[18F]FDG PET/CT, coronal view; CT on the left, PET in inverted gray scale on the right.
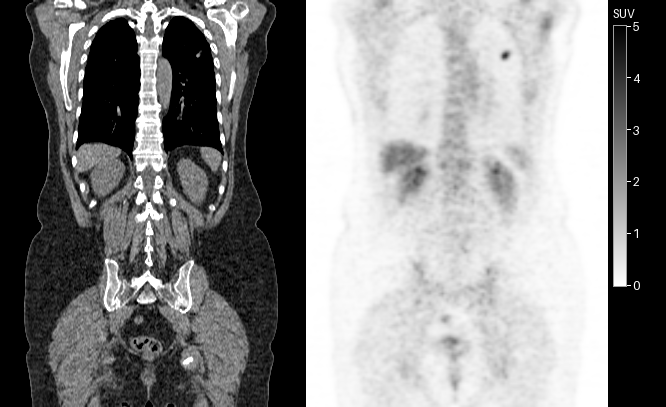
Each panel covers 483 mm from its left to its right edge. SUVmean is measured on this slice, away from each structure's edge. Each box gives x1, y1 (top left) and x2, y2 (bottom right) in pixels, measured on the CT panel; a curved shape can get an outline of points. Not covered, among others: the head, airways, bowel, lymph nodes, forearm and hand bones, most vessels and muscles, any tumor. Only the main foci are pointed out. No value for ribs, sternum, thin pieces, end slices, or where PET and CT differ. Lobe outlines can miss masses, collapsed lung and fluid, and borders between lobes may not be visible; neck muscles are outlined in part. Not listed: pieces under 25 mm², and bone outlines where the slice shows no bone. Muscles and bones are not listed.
The plane lies in the back part of the trunk.
| Structure | Location | Uptake |
|---|---|---|
| left kidney | x1=178 y1=158 x2=207 y2=202 | mean SUV 2.1 |
| right kidney | x1=90 y1=159 x2=124 y2=194 | mean SUV 2.4 |
| liver | x1=76 y1=143 x2=120 y2=172 | mean SUV 2.4 |
| lower lobe of the left lung | x1=163 y1=53 x2=222 y2=151 | mean SUV 0.6 |
| lower lobe of the right lung | x1=77 y1=68 x2=139 y2=157 | mean SUV 0.5 |
| upper lobe of the left lung | x1=163 y1=17 x2=212 y2=72 | mean SUV 0.5 |
| upper lobe of the right lung | x1=84 y1=19 x2=138 y2=76 | mean SUV 0.4 |
| spleen | x1=201 y1=146 x2=220 y2=170 | mean SUV 1.4 |
| aorta | x1=156 y1=58 x2=171 y2=110 | mean SUV 1.6 |
Focal uptake in the left lung field, in or next to the upper lobe of the left lung, at x1=197 y1=54 x2=200 y2=57: SUV up to 4.1 here.